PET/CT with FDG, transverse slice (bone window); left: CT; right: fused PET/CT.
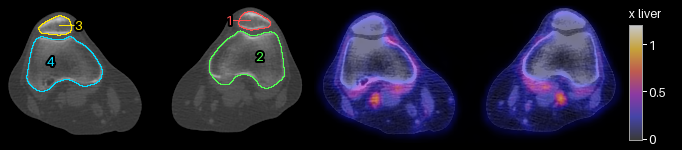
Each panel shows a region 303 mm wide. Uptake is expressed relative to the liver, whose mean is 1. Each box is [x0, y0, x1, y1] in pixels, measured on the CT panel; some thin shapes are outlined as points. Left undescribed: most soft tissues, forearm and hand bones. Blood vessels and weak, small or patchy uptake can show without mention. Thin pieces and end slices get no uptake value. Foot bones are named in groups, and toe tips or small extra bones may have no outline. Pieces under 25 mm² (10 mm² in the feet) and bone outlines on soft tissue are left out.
Knee region.
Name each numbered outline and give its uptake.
1: left patella, mean uptake 0.1 times the liver's
2: left femur, mean uptake 0.1 times the liver's
3: right patella, mean uptake 0.1 times the liver's
4: right femur, mean uptake 0.1 times the liver's